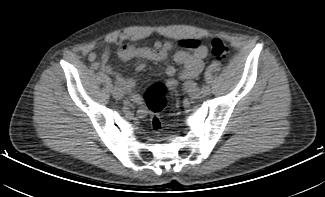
CT, axial slice, soft-tissue window.
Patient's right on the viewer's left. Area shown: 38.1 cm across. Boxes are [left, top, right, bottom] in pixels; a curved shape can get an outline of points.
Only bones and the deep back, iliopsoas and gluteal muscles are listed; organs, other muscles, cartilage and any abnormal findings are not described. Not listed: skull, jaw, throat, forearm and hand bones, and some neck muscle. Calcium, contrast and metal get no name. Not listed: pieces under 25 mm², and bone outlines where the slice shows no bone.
Pelvic level.
Structures:
Left ilium: outline 258,44 261,49 253,85 236,102 219,137 204,157 203,126 209,114 207,104 228,94 237,85
Right ilium: outline 62,60 75,69 86,94 112,112 113,124 121,134 124,159 119,159 109,149 90,117 71,97 61,65
Sacrum: outline 203,104 207,110 202,126 203,156 199,162 185,163 177,171 173,164 168,168 161,165 158,174 149,167 134,169 128,164 122,133 115,121 115,115 130,125 136,142 151,146 162,145 171,143 176,137 186,136 191,130 189,118
Left gluteus maximus: [203, 123, 286, 170]
Right gluteus maximus: outline 40,129 86,140 117,159 132,174 119,174 58,150 45,142
Left gluteus medius: [231, 66, 287, 129]
Right gluteus medius: outline 46,73 51,77 51,91 57,105 67,115 93,130 96,137 48,130 37,124 36,88
Left gluteus minimus: outline 262,53 272,58 273,67 261,93 250,103 241,106 241,99 256,80 258,58
Right gluteus minimus: outline 54,67 60,69 68,95 85,114 87,121 71,114 58,101 52,83
Left iliopsoas: [204, 43, 253, 95]
Right iliopsoas: [68, 56, 110, 103]